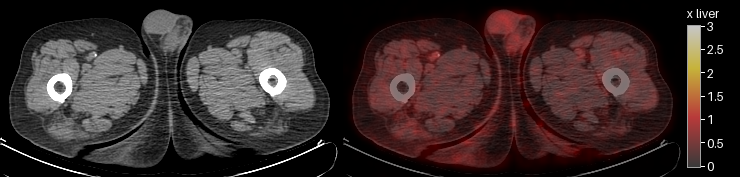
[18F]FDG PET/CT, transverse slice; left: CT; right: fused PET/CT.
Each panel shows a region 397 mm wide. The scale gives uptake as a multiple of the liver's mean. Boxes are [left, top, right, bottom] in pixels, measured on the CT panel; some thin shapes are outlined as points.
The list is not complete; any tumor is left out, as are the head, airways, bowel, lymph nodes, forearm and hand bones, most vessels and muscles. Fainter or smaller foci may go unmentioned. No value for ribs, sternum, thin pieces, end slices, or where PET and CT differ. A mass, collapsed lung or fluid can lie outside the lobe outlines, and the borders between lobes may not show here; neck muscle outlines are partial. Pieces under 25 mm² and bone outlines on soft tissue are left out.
Level of the upper thighs, below the pelvic bones.
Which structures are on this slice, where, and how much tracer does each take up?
Outlined structures:
Right gluteus maximus: [51, 120, 73, 136]; mean uptake 0.5 times the liver's
Left femur: [259, 68, 286, 95]; mean uptake 0.1 times the liver's
Right femur: [47, 73, 72, 102]; mean uptake 0.2 times the liver's